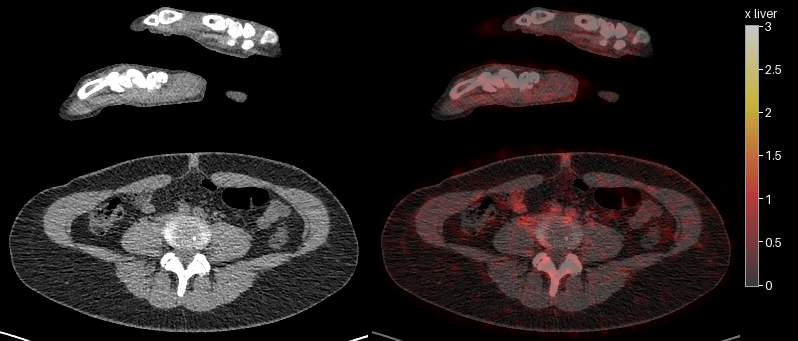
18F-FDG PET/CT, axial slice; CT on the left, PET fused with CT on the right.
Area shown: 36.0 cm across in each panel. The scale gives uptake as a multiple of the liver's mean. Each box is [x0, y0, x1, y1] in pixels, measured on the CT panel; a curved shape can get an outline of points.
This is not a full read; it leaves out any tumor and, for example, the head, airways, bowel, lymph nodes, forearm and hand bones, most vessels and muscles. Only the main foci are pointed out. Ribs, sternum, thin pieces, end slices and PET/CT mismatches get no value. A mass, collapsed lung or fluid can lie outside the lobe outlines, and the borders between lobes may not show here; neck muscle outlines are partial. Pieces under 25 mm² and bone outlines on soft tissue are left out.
Abdominal level.
Structures:
Left common iliac artery: [192, 206, 204, 216]
Right common iliac artery: [178, 203, 190, 213]
Left paraspinal muscles: [189, 267, 251, 310]; about 0.2 x liver
Right paraspinal muscles: [118, 264, 174, 305]; about 0.1 x liver
Left psoas muscle: [212, 223, 248, 256]; about 0.2 x liver
Right psoas muscle: [123, 220, 161, 253]; about 0.2 x liver
Vertebrae (parts of two levels): [165, 229, 170, 240] and [162, 252, 173, 263] and [195, 254, 210, 271] and outline 172,258 177,258 185,271 194,260 204,267 201,273 191,274 187,278 182,296 177,293 178,275 166,268 166,263; about 0.4 x liver